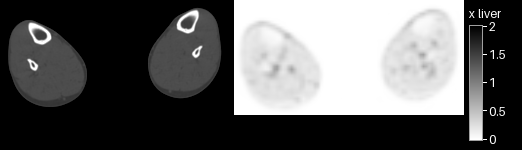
PET/CT with FDG, transverse slice (bone window); left: CT; right: PET, darker meaning more uptake.
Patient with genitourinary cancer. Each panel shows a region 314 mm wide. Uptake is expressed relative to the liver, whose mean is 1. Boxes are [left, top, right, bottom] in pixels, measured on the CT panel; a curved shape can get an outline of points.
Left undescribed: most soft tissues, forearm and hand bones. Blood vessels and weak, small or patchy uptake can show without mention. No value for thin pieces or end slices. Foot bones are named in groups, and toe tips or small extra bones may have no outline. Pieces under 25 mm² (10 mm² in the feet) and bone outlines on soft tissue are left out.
The slice passes through the lower legs.
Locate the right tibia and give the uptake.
At [28, 22, 51, 45]; mean uptake 0.1 times the liver's.
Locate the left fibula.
At [192, 45, 201, 58].
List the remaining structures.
Left tibia: [176, 9, 199, 34]; mean uptake 0.1 times the liver's
Right fibula: [27, 58, 38, 71]